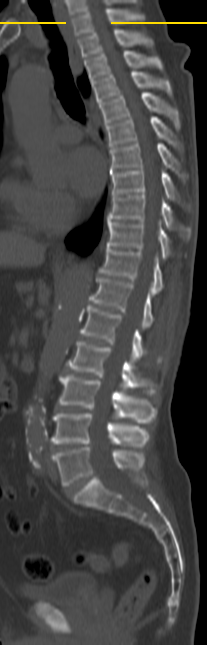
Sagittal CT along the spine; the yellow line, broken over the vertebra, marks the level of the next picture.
The line crosses the T1 vertebral body.
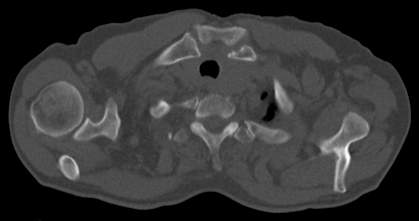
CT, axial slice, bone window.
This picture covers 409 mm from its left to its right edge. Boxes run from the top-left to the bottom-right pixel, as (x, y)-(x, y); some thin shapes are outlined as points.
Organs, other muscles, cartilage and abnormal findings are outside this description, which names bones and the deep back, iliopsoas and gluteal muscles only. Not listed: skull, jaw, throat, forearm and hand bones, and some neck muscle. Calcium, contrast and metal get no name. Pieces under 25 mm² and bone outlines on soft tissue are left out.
| Structure | Location |
|---|---|
| T1 vertebra | (195, 94)-(234, 117) and outline (195, 121) (202, 124) (210, 134) (220, 134) (224, 128) (233, 129) (233, 133) (227, 134) (220, 141) (217, 149) (220, 168) (214, 167) (206, 141) (190, 128) (190, 124) |
| part of T2 | (227, 123)-(253, 142) and (174, 129)-(186, 140) |
| left 1st rib | (274, 80)-(293, 113) |
| left 2nd rib | (244, 120)-(288, 142) |
| right 1st rib | (150, 100)-(171, 117) and (182, 99)-(195, 107) |
| sternum | (194, 25)-(247, 47) |
| left clavicle | (227, 42)-(258, 61) |
| right clavicle | (152, 32)-(200, 67) |
| right humerus | (30, 81)-(83, 137) |
| left scapula | (317, 112)-(368, 192) |
| right scapula | (71, 102)-(119, 140) and (57, 155)-(79, 180) |
| left deep back muscles | (223, 140)-(251, 170) |
| right deep back muscles | (177, 137)-(206, 167) |